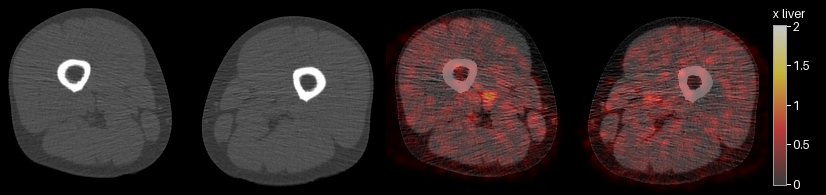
PET/CT with FDG, transverse slice (bone window); CT on the left, PET fused with CT on the right.
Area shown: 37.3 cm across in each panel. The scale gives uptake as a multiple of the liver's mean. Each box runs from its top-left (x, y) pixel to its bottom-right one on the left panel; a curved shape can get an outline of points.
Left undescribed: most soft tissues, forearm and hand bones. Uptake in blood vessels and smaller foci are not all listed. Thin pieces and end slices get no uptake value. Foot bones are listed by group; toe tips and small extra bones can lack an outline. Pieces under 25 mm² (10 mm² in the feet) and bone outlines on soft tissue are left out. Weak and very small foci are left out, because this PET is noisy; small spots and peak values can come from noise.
Thigh level.
The left femur is at (292, 65) to (326, 102), about 0.2 x liver. The right femur is at (56, 58) to (90, 92), about 0.3 x liver.